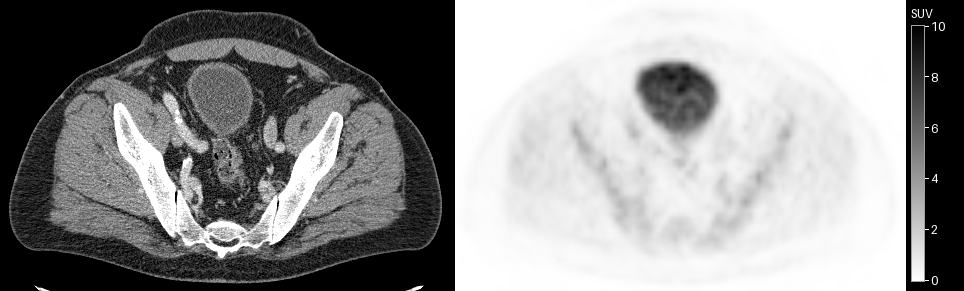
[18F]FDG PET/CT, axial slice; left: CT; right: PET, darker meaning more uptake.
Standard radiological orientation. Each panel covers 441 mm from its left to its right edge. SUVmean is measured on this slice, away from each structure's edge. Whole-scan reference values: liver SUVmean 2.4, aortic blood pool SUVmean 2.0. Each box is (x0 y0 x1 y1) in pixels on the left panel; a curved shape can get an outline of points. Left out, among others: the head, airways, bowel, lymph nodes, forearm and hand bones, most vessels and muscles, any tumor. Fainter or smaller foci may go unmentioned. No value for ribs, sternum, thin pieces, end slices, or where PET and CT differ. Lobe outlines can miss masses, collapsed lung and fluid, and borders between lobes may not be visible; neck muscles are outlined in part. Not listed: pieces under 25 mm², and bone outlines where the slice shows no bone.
The slice passes through the pelvis.
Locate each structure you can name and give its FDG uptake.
[{"structure": "urinary bladder", "location": "(189 64 252 131)", "uptake": "peak SUV 9.4 in this picture"}, {"structure": "left iliac artery", "location": "(276 142 284 152)"}, {"structure": "right iliac artery", "location": "outline 165,93 175,99 190,134 197,141 207,142 206,151 197,151 182,137 174,123 174,116 165,104"}, {"structure": "left iliac vein", "location": "(264 118 276 147)"}, {"structure": "right iliac vein", "location": "(171 127 183 146)"}, {"structure": "left gluteus maximus", "location": "outline 381,201 393,201 398,207 397,215 387,223 322,241 296,254 281,254 282,249 318,222 356,205", "uptake": "SUVmean 0.6"}, {"structure": "right gluteus maximus", "location": "outline 57,184 64,185 88,204 138,222 161,236 170,251 151,254 127,241 90,234 59,223 54,218 53,206", "uptake": "SUVmean 0.7"}, {"structure": "left gluteus medius", "location": "(314 119 400 212)", "uptake": "SUVmean 0.9"}, {"structure": "right gluteus medius", "location": "(57 113 147 209)", "uptake": "SUVmean 1.1"}, {"structure": "left gluteus minimus", "location": "outline 354,115 366,119 355,152 340,174 322,183 322,178 341,154 345,130", "uptake": "SUVmean 0.8"}, {"structure": "right gluteus minimus", "location": "outline 96,102 106,110 113,140 133,168 136,178 131,178 117,166 97,141 91,120 91,107", "uptake": "SUVmean 0.9"}, {"structure": "left iliopsoas", "location": "(285 87 350 151)", "uptake": "SUVmean 0.8"}, {"structure": "right iliopsoas", "location": "(107 82 170 147)", "uptake": "SUVmean 0.8"}, {"structure": "left ilium", "location": "outline 332,112 339,112 343,121 336,159 314,187 293,228 279,242 272,243 278,197 288,185 301,152 323,130", "uptake": "SUVmean 1.9"}, {"structure": "right ilium", "location": "outline 117,103 125,107 138,133 161,155 165,173 173,184 174,228 168,232 157,219 136,169 117,146 113,119 114,104", "uptake": "SUVmean 2.0"}, {"structure": "sacrum", "location": "outline 179,190 191,217 203,230 217,221 231,221 250,232 276,198 271,240 265,240 257,248 240,246 234,251 226,251 222,257 202,242 188,245 177,232", "uptake": "SUVmean 1.7"}]